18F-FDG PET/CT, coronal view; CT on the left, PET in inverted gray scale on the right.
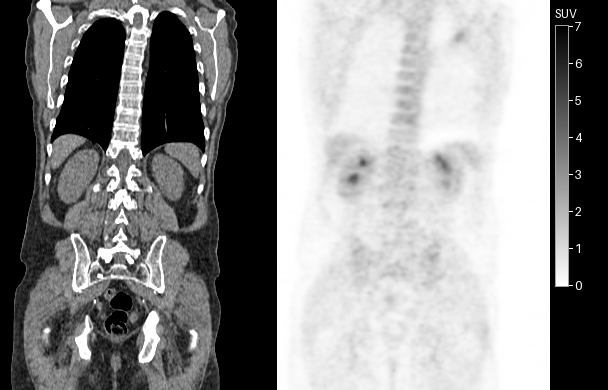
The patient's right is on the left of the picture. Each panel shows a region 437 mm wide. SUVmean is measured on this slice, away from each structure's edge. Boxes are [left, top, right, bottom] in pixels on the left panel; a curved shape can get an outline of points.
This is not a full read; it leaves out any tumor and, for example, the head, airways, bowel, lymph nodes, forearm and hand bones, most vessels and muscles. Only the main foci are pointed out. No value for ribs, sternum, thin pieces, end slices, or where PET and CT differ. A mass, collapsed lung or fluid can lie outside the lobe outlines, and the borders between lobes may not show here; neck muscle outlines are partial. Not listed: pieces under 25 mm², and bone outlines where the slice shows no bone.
The plane lies in the back part of the trunk.
The left kidney is at [152, 154, 183, 200], mean SUV 2.2. The right kidney is at [57, 148, 97, 201], mean SUV 2.2. The liver is at [51, 135, 85, 168], mean SUV 1.5. Lower lobe of the left lung [142, 43, 204, 153]: mean SUV 0.3. Lower lobe of the right lung, [51, 54, 122, 149], mean SUV 0.4. The upper lobe of the left lung is at [150, 11, 193, 59], mean SUV 0.5. Upper lobe of the right lung [70, 19, 124, 70]: mean SUV 0.4. Spleen [164, 142, 200, 177]: mean SUV 1.2. Aorta at [147, 58, 149, 66]. Left paraspinal muscles [128, 193, 160, 241] and [139, 0, 154, 6]: mean SUV 0.8. Right paraspinal muscles, [84, 201, 113, 245] and [114, 0, 130, 10], mean SUV 0.8. The left gluteus maximus is at [183, 274, 208, 331] and [171, 358, 200, 389], mean SUV 0.7. Right gluteus maximus [27, 266, 66, 389]: mean SUV 0.6. The left gluteus medius is at [163, 240, 188, 303], mean SUV 0.8. The right gluteus medius is at [55, 238, 74, 293], mean SUV 0.7. The left iliac bone is at [146, 236, 165, 291], mean SUV 1.4. Left pelvic bone, [139, 311, 158, 363], mean SUV 0.7. The right iliac bone is at [70, 232, 89, 291], mean SUV 1.4. Right pelvic bone, [75, 315, 91, 359], mean SUV 0.6. Sacrum [88, 255, 149, 286] and [125, 255, 133, 263]: mean SUV 1.1. Left femur at [191, 330, 197, 348]. Right femur: [43, 328, 48, 336]. Left scapula: outline 219,9 223,9 224,11 224,14 222,18 221,18 220,20 217,22 213,30 213,33 212,34 213,36 213,38 215,41 215,57 216,58 216,81 215,82 215,91 214,92 214,95 213,96 213,98 212,98 211,96 211,92 213,89 213,84 215,80 215,77 216,76 216,69 215,68 215,64 214,63 214,56 213,55 213,49 214,48 214,43 213,42 213,39 210,35 209,32 208,31 204,31 203,29 200,29 198,25 198,22 196,21 195,19 197,19 197,21 199,22 199,25 200,26 202,26 203,28 208,28 209,30 211,30 212,28 214,27 216,23 216,21 217,20 217,13. The right scapula is at outline 40,0 48,0 52,16 56,22 64,22 68,17 71,17 70,21 68,21 64,27 60,27 56,30 52,39 51,68 48,75 48,85 53,103 52,108 49,108 48,106 47,96 48,71 50,63 50,43 53,28 50,22 47,20 42,9 38,8 37,6, mean SUV 0.9. Vertebrae (parts of 17 levels), [132, 0, 136, 3] and [127, 6, 147, 14] and [118, 9, 132, 23] and [141, 13, 148, 29] and [128, 30, 146, 44] and [125, 43, 144, 57] and [122, 56, 142, 70] and [120, 69, 140, 83] and [118, 84, 141, 96] and [117, 97, 140, 111] and [114, 111, 139, 128] and [111, 127, 138, 143] and [109, 144, 124, 156] and [126, 146, 136, 158] and [106, 165, 117, 188] and [126, 165, 140, 188] and [106, 178, 113, 190] and [131, 180, 138, 190] and [93, 184, 99, 190] and [146, 186, 150, 190] and [112, 189, 131, 209] and [107, 199, 112, 207] and [132, 199, 136, 207] and [114, 210, 127, 224] and [112, 229, 126, 241] and [101, 242, 138, 256], mean SUV 1.7. The right ribs are at [88, 9, 122, 20] and [79, 24, 89, 33] and [126, 26, 128, 33] and [71, 39, 78, 50] and [65, 56, 71, 66] and [60, 75, 66, 87] and [57, 96, 62, 108] and [49, 120, 54, 130] and [46, 144, 50, 155] and [106, 148, 109, 155] and [45, 174, 48, 183]. Left ribs at [172, 7, 185, 16] and [150, 11, 156, 20] and [189, 28, 196, 35] and [148, 30, 149, 35] and [194, 43, 199, 53] and [197, 62, 202, 74] and [199, 82, 204, 95] and [201, 105, 205, 115] and [203, 127, 208, 140] and [137, 150, 141, 156] and [202, 154, 205, 164] and [198, 184, 202, 192].
On PET there is increased uptake at [73, 174, 79, 181] and [84, 161, 87, 164], in or next to the right kidney (highest among them: SUV up to 4.8 here).